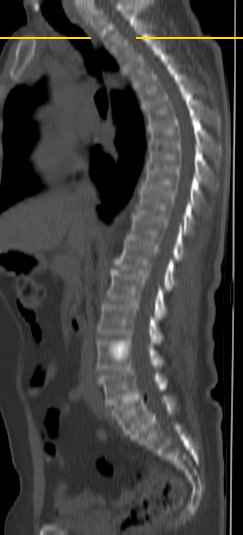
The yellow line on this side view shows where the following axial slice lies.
The line runs through the body of T2.
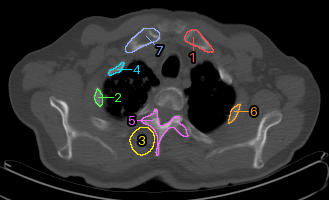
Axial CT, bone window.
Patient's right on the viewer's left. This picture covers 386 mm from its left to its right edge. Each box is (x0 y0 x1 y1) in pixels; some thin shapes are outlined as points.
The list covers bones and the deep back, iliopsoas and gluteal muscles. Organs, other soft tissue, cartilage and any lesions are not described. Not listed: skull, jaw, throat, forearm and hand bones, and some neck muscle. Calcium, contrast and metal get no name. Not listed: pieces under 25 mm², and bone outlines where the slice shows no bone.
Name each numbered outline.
1: left clavicle
2: right 2nd rib
3: right deep back muscles
4: right 1st rib
5: T3 vertebra
6: left 2nd rib
7: right clavicle
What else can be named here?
Part of T1: (170 87 178 90)
T2 vertebra: (154 88 183 109)
Left 1st rib: (218 68 231 83)
Left 3rd rib: outline 183,119 191,125 194,133 196,130 207,136 212,142 208,143 196,139 194,134 189,132
Right 3rd rib: (93 118 107 129) and (140 103 151 113)
Sternum: (176 25 186 32) and (157 23 165 31)
Left scapula: outline 275,109 281,113 281,119 267,131 262,166 253,165 254,150 250,146 231,147 214,153 218,148 251,138 262,116
Right scapula: outline 52,96 67,102 69,120 76,129 98,137 108,148 93,138 80,135 71,141 71,156 61,156 58,151 65,144 66,135 61,114 50,104
Left deep back muscles: (163 131 185 153)